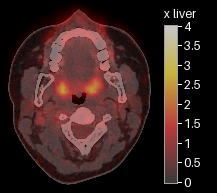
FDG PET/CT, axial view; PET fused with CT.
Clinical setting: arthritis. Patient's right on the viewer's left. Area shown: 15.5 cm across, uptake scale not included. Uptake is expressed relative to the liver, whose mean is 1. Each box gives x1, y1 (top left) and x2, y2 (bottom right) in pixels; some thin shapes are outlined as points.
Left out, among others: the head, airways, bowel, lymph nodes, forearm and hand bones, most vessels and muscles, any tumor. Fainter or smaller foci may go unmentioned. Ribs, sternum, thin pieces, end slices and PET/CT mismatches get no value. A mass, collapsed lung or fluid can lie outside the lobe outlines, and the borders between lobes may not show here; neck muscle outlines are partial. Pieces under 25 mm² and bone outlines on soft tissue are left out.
Level of the upper cervical spine.
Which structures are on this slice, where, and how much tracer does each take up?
Anatomy and uptake:
Cervical vertebra: x1=73 y1=107 x2=93 y2=124 and outline 59,116 64,117 62,121 69,125 70,132 76,139 84,140 84,152 80,152 69,139 63,136 60,130 62,127 59,123 and x1=88 y1=125 x2=107 y2=146
A focus of increased uptake lies at the level of the upper neck, right of the midline, in front of the spine, at x1=56 y1=81 x2=69 y2=96; up to 2.7 x liver. Focal uptake at the level of the upper neck, left of the midline, in front of the spine, at x1=84 y1=77 x2=101 y2=94: up to 2.4 x liver.